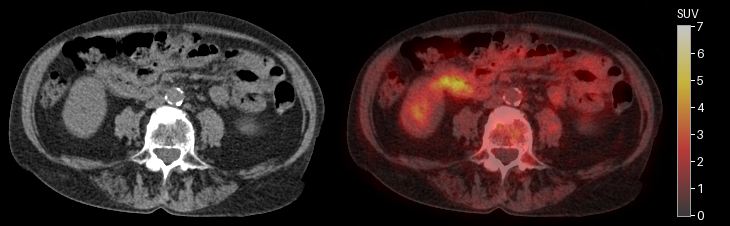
[18F]FDG PET/CT, axial slice; left: CT; right: fused PET/CT.
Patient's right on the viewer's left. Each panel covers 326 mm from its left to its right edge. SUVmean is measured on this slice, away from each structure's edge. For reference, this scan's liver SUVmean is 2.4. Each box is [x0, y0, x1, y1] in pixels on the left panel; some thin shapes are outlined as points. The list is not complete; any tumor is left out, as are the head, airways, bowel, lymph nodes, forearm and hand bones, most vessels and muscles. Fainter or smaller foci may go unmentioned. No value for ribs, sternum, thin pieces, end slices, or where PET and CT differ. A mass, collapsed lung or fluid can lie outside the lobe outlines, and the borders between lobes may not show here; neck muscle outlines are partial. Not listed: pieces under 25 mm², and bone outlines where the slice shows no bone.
The slice passes through the abdomen.
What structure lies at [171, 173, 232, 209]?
Left deep back muscles, SUVmean 0.7.
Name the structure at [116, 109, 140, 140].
Right psoas, SUVmean 1.2.
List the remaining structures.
Inferior vena cava: [147, 96, 163, 108]
Aorta: [165, 87, 183, 103]; SUVmean 1.5, below the liver
Left psoas: [199, 110, 223, 144]; SUVmean 1.8
Right deep back muscles: [94, 167, 158, 206]; SUVmean 0.7
Right kidney: [62, 79, 106, 135]; SUVmean 2.3, similar to the liver
Vertebrae (parts of two levels): [131, 108, 208, 177] and [151, 164, 158, 169]; SUVmean 2.2
Further areas of uptake in the abdomen or pelvis: [102, 77, 126, 88]; peak SUV 5.2 in this picture.